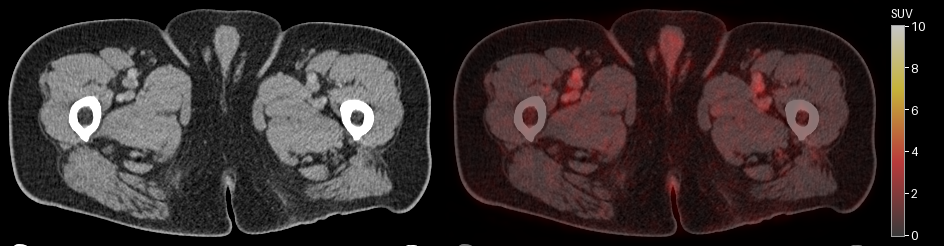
FDG PET/CT, transverse slice; left: CT; right: fused PET/CT.
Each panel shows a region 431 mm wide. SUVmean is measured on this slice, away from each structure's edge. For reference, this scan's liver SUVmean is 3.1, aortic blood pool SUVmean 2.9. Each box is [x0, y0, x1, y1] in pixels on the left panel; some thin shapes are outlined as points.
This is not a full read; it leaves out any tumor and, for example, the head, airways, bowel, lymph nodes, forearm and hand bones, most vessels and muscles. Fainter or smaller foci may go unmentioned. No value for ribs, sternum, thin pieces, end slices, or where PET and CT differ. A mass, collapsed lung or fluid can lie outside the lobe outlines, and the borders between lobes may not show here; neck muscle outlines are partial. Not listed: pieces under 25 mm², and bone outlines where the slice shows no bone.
Upper thighs.
Anatomy and uptake:
- Left gluteus maximus: [315, 155, 382, 196]; SUVmean about 0.7
- Right gluteus maximus: [66, 152, 163, 214]; SUVmean about 0.7
- Left femur: [340, 99, 373, 139]; SUVmean about 1.0
- Right femur: [69, 96, 100, 140]; SUVmean about 1.0